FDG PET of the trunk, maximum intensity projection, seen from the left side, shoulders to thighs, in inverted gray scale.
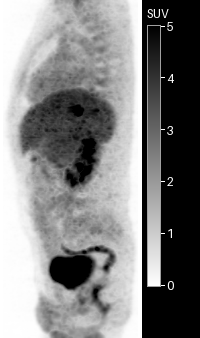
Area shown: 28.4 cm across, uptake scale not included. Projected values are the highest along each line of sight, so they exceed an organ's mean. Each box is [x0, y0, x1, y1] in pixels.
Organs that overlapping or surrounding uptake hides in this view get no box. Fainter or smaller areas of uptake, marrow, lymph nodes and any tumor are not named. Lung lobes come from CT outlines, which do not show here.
Heart, [24, 56, 84, 107], peak SUV 3.3 in this picture. Liver [17, 87, 116, 176]: projected value about SUV 3.6. The urinary bladder is at [49, 254, 93, 290], peak above SUV 5, the top of the scale. Kidney region [58, 127, 102, 195]: peak above SUV 5, the top of the scale.